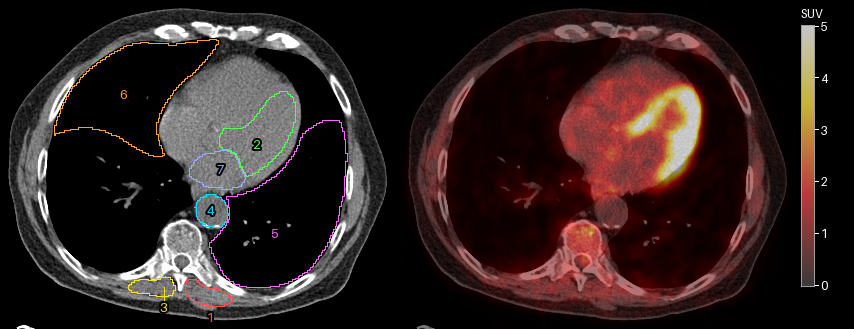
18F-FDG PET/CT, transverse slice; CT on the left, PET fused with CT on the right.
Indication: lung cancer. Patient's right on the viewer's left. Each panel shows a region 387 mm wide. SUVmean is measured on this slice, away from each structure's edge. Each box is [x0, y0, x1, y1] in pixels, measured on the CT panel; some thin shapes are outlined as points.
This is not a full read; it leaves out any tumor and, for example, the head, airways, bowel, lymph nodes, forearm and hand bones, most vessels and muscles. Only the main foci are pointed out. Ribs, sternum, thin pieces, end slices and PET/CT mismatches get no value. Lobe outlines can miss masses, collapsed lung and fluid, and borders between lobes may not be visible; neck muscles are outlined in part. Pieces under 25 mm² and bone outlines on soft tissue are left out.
The slice passes through the chest.
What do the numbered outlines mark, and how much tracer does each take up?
1: left deep back muscles, SUVmean 1.0
2: left ventricle, SUVmean 2.6
3: right deep back muscles, SUVmean 1.1
4: aorta, SUVmean 0.7
5: left lower lobe, SUVmean 0.4
6: right middle lobe, SUVmean 0.2
7: left atrium, SUVmean 1.3
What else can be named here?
Right lower lobe: [46, 128, 190, 272]; SUVmean 0.3
Left upper lobe: outline 259,50 278,51 309,60 335,96 341,110 341,121 322,119 303,132 306,108 302,91 281,69 260,55; SUVmean 0.2
Myocardium: outline 277,82 292,83 301,93 305,107 301,136 290,158 273,175 258,184 245,184 246,177 267,167 282,152 296,122 296,102 287,90 279,90 265,100 244,126 223,125 257,93; SUVmean 4.2
Right atrium: [157, 93, 209, 162]; SUVmean 1.2
Right ventricle: [191, 59, 279, 127]; SUVmean 1.3
Sternum: [209, 26, 236, 38]
Vertebrae (parts of two levels): [151, 220, 212, 286] and [173, 273, 185, 289]; SUVmean 1.8
Right ribs: [48, 80, 71, 121] and [39, 150, 47, 181] and [39, 193, 47, 222] and [59, 250, 98, 278] and outline 160,250 162,257 147,274 135,278 123,278 122,274 144,265
Left ribs: [331, 77, 350, 116] and [345, 167, 352, 199] and [330, 223, 344, 252] and [216, 273, 242, 293] and outline 308,274 312,274 312,279 299,289 275,299 265,299 265,297 270,299 278,296 288,285